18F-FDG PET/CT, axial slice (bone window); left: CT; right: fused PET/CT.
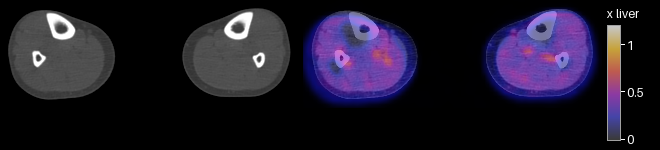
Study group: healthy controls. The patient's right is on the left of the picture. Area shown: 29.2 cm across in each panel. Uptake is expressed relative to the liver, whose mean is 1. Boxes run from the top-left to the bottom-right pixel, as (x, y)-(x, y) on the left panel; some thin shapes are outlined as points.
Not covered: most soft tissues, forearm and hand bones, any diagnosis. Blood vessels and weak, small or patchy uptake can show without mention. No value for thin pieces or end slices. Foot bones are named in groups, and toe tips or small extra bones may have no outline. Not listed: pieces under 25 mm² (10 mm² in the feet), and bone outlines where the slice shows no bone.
The slice passes through the lower legs.
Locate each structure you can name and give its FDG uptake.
[{"structure": "left fibula", "location": "(252, 52)-(265, 67)"}, {"structure": "right fibula", "location": "(31, 50)-(45, 67)"}, {"structure": "left tibia", "location": "(224, 11)-(253, 40)", "uptake": "about 0.2 x liver"}, {"structure": "right tibia", "location": "(46, 12)-(75, 40)", "uptake": "about 0.3 x liver"}]